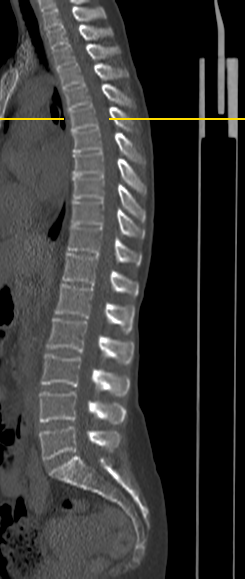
The yellow line on this side view shows where the following axial slice lies.
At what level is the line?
The slice is at T6.
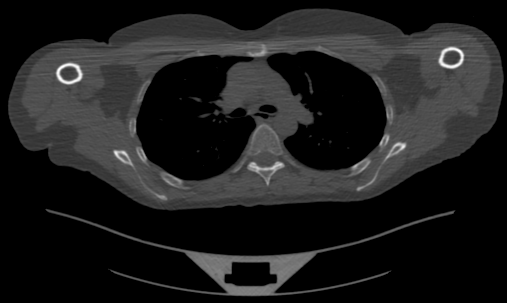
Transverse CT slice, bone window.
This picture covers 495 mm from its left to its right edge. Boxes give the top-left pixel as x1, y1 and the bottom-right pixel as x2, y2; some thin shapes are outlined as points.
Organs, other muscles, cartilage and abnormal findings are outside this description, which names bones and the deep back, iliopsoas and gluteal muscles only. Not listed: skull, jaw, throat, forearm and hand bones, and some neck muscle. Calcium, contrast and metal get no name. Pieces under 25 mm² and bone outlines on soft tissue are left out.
| Structure | Location |
|---|---|
| T6 vertebra | x1=249 y1=124 x2=282 y2=155 and outline 278,162 282,162 283,166 276,169 269,176 268,185 262,175 247,168 249,164 258,167 271,167 |
| left 2nd rib | x1=316 y1=47 x2=334 y2=54 |
| left 3rd rib | x1=373 y1=75 x2=385 y2=94 |
| left 4th rib | x1=386 y1=105 x2=392 y2=123 |
| left 5th rib | x1=380 y1=133 x2=388 y2=149 |
| left 6th rib | x1=349 y1=158 x2=369 y2=175 |
| right 2nd rib | x1=187 y1=50 x2=202 y2=55 |
| right 3rd rib | x1=138 y1=79 x2=149 y2=101 |
| right 4th rib | x1=129 y1=118 x2=135 y2=135 |
| right 5th rib | x1=136 y1=147 x2=148 y2=165 |
| right 6th rib | x1=161 y1=172 x2=188 y2=188 |
| sternum | x1=237 y1=42 x2=274 y2=56 |
| left humerus | x1=438 y1=46 x2=464 y2=68 |
| right humerus | x1=55 y1=62 x2=83 y2=84 |
| left scapula | outline 397,141 405,142 404,148 382,164 375,179 370,184 358,190 359,186 367,183 374,176 390,148 |
| right scapula | outline 114,149 123,149 128,154 137,174 143,183 154,192 164,195 165,199 159,198 148,190 143,185 134,170 115,156 |
| left deep back muscles | x1=273 y1=170 x2=305 y2=191 |
| right deep back muscles | x1=229 y1=173 x2=263 y2=192 |